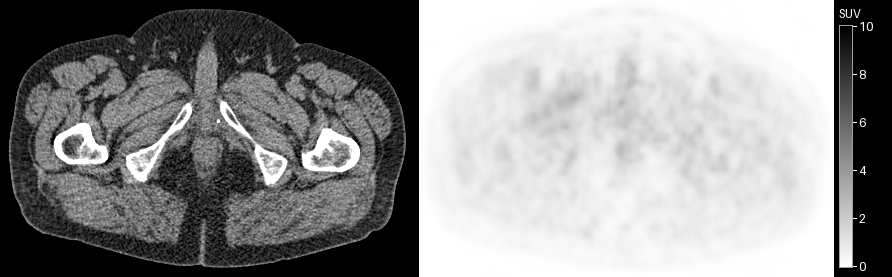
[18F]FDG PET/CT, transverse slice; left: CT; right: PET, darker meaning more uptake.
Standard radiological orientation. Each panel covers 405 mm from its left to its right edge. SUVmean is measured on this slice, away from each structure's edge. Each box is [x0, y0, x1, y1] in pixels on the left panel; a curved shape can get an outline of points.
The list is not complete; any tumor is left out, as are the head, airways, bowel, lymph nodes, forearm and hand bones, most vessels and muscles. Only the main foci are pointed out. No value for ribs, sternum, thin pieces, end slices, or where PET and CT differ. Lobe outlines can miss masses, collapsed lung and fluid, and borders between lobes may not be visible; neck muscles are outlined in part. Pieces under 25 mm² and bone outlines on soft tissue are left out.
Pelvis.
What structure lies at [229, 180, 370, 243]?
Left gluteus maximus, mean SUV 0.8.
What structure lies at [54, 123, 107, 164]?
Right femur, mean SUV 1.1.
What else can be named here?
Right gluteus maximus: [50, 175, 182, 240]; mean SUV 0.8
Left ischiopubic ramus and ischium: outline 220,101 230,107 237,122 258,146 285,158 285,168 276,182 267,185 254,150 226,122 220,112; mean SUV 1.4
Right ischiopubic ramus and ischium: outline 187,103 191,112 185,123 168,136 146,179 135,179 127,168 126,156 159,141; mean SUV 1.4
Left iliopsoas muscle: [318, 115, 325, 128]
Left femur: [303, 128, 359, 171]; mean SUV 1.2